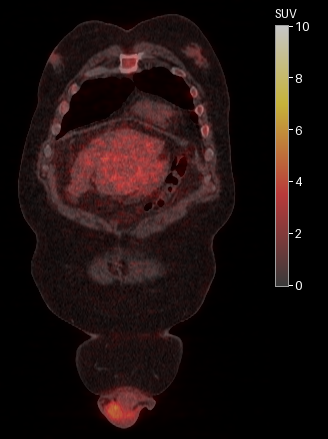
[18F]FDG PET/CT, coronal view; PET fused with CT.
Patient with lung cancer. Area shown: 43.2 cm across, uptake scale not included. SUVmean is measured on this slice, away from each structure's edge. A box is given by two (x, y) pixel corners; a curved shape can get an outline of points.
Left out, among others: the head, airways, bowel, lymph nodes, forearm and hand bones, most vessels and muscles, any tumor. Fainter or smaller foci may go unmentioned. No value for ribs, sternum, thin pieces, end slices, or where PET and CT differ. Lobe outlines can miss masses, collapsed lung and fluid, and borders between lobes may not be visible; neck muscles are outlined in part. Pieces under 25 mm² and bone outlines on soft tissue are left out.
The plane lies in the front part of the trunk.
Structures:
- Gallbladder: (71, 197)-(75, 202)
- Liver: (65, 129)-(164, 198); mean SUV 2.3
- Middle lobe of the right lung: (57, 90)-(130, 136); mean SUV 0.3
- Upper lobe of the left lung: (133, 68)-(193, 108) and (191, 114)-(196, 121); mean SUV 0.3
- Upper lobe of the right lung: (80, 79)-(132, 89)
- Stomach with its contents: outline (161, 159) (168, 163) (167, 175) (161, 185) (153, 188) (145, 196) (140, 196) (136, 200) (128, 202) (129, 195) (145, 183) (149, 174) (156, 168) (157, 161); mean SUV 2.0
- Right ventricle: (133, 96)-(171, 127); mean SUV 1.0
- Sternum: (119, 54)-(137, 72)
- Left ribs: (180, 71)-(184, 76) and (190, 86)-(196, 97) and (196, 105)-(202, 115) and (201, 126)-(207, 136)
There is increased uptake outside the named organs at (107, 405)-(120, 417) (SUV up to 5.1 here).